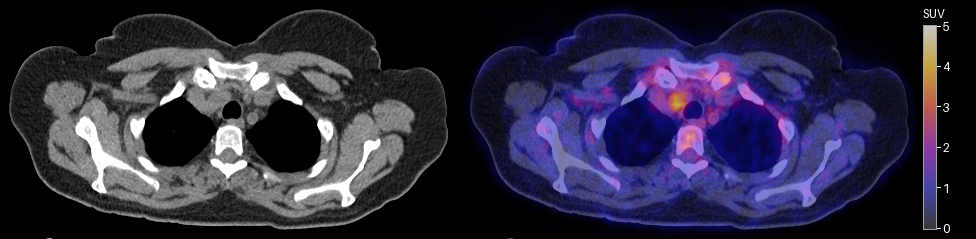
PET/CT with FDG, axial view; left: CT; right: fused PET/CT.
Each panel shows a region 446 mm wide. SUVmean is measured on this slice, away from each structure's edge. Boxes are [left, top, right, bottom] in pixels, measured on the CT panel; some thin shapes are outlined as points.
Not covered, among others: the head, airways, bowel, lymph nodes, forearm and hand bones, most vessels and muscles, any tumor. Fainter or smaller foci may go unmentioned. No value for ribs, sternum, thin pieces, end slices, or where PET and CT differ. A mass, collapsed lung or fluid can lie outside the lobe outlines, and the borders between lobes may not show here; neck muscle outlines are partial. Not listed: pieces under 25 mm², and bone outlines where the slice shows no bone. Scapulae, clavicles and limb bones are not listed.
Thoracic level.
The left upper lobe is at [247, 101, 319, 170], SUVmean 0.8. Right upper lobe, [144, 99, 214, 164], SUVmean 0.7. Left deep back muscles [232, 170, 263, 192]: SUVmean 0.9. Right deep back muscles [190, 167, 223, 189]: SUVmean 1.1. Sternum at [206, 59, 259, 80]. Vertebra [215, 125, 242, 153] and [210, 159, 246, 177]: SUVmean 2.3. The right ribs are at [159, 84, 183, 104] and [132, 119, 143, 137] and [139, 158, 157, 170]. Left ribs: [278, 85, 302, 104] and [318, 121, 332, 140] and [307, 161, 325, 177].